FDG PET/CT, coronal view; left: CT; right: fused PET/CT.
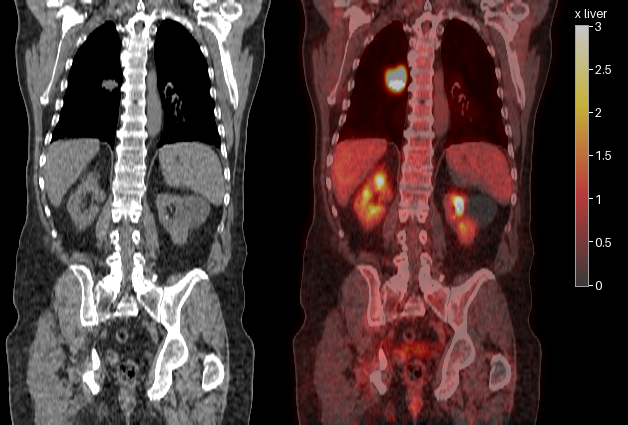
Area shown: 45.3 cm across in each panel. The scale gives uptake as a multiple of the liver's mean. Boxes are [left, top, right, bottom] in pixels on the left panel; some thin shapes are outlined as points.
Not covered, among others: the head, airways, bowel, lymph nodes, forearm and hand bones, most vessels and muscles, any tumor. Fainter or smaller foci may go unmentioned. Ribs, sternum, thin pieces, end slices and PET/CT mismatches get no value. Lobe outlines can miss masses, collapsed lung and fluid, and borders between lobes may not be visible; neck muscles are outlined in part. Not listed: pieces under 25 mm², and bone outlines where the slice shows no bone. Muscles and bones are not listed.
The plane lies in the back part of the trunk.
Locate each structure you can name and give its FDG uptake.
| Structure | Location | Uptake |
|---|---|---|
| left kidney | [156, 194, 205, 246] | mean uptake 0.7 times the liver's |
| right kidney | [67, 172, 105, 230] | mean uptake 1.6 times the liver's |
| liver | [45, 141, 98, 208] | mean uptake on this slice 1.0 times the whole liver's mean |
| left lower lobe | [158, 84, 220, 146] and [157, 66, 167, 93] and [167, 100, 172, 105] | mean uptake 0.3 times the liver's |
| right lower lobe | [52, 75, 120, 146] | mean uptake 0.3 times the liver's |
| left upper lobe | [155, 22, 214, 105] | mean uptake 0.2 times the liver's |
| right upper lobe | [69, 22, 120, 77] | mean uptake 0.3 times the liver's |
| spleen | [159, 144, 223, 205] | mean uptake 0.7 times the liver's |
| aorta | [146, 69, 161, 136] | - |
On PET there is increased uptake at [167, 197, 175, 215], in or next to the left kidney (peak above 3 times the liver's mean, the top of the scale). On PET there is increased uptake at [77, 191, 82, 199], [82, 206, 90, 211] and [88, 175, 96, 186], in or next to the right kidney (highest among them: peak above 3 times the liver's mean, the top of the scale).
There is a focus of increased uptake in the right lung field, in or next to the right lower lobe (peak above 3 times the liver's mean, the top of the scale), at [98, 66, 120, 93].